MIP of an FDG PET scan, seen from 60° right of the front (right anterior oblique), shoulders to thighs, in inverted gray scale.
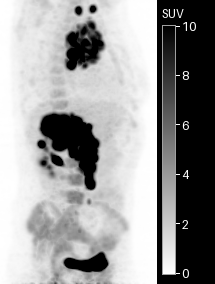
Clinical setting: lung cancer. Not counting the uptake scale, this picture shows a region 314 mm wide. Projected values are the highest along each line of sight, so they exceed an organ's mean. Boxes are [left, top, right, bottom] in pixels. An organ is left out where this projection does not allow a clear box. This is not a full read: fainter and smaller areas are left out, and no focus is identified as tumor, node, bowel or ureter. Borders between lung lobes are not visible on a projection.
From top to bottom:
Left kidney: [62, 125, 95, 182]; peak over SUV 10, where the scale ends
Right kidney: [31, 127, 66, 185]; peak over SUV 10, where the scale ends
Urinary bladder: [61, 250, 110, 276]; peak over SUV 10, where the scale ends
An area of increased uptake lies in the chest, left of the midline, covering [59, 16, 106, 72]; peak over SUV 10, where the scale ends. Focal uptake in the lower neck or upper chest, right of the midline, at [73, 5, 84, 16]: peak over SUV 10, where the scale ends. A focus of increased uptake lies in the lower neck or upper chest, left of the midline, at [86, 4, 98, 14]; peak over SUV 10, where the scale ends.
Further areas of uptake project over the abdomen or pelvis at [39, 110, 100, 191] and [77, 227, 81, 233]; brightest of these: peak over SUV 10, where the scale ends.